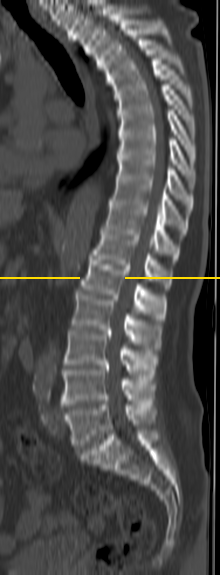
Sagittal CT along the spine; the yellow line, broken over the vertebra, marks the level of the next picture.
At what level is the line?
Level: L1.
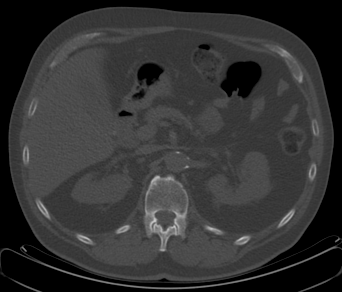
CT, axial slice, bone window.
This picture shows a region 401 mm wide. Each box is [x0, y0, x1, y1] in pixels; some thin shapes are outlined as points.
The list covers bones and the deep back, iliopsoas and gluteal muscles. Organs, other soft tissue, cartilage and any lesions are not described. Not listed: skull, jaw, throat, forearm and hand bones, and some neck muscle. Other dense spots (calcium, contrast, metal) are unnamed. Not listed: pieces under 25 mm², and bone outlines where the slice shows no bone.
Part of T12: [153, 223, 177, 250]. L1 vertebra at [144, 176, 187, 237]. The left 8th rib is at [312, 119, 318, 135]. The left 9th rib is at [309, 163, 316, 180]. Left 10th rib at [278, 209, 294, 227]. Left 11th rib at [234, 236, 250, 244]. Left 12th rib at [204, 225, 223, 234]. Right 8th rib: [28, 98, 36, 116]. The right 9th rib is at [23, 145, 28, 164]. Right 10th rib: [36, 199, 49, 219]. The right 11th rib is at [76, 233, 92, 244]. Right 12th rib at [115, 225, 131, 233]. Left deep back muscles at [170, 229, 230, 264]. Right deep back muscles: [97, 231, 157, 262].